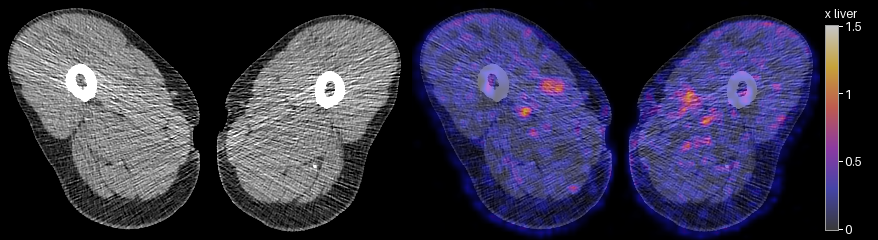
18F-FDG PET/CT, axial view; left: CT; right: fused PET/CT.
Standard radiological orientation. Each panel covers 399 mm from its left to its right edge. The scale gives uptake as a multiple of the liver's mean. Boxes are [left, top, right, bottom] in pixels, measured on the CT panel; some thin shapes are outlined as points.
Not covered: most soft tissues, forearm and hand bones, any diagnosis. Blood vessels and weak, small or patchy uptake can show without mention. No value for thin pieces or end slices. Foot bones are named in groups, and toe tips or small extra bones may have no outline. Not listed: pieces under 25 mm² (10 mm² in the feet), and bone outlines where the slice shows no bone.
Thigh level.
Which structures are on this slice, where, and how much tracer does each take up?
Structures:
Left femur: [314, 71, 345, 108]; mean uptake 0.3 times the liver's
Right femur: [65, 63, 97, 101]; mean uptake 0.3 times the liver's